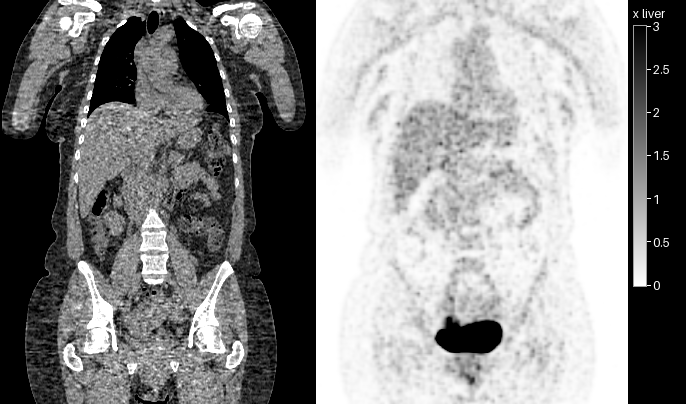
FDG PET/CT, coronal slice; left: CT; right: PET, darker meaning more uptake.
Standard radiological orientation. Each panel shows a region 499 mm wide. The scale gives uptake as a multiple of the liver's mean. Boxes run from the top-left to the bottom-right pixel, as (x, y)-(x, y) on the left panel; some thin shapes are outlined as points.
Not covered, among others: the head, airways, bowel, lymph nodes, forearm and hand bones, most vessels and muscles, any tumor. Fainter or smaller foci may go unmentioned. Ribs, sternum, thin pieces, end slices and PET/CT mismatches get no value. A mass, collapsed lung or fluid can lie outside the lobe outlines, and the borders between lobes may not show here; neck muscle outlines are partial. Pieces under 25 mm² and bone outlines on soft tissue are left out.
The plane lies in the middle of the trunk.
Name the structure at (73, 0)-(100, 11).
Right clavicle, mean uptake 0.4 times the liver's.
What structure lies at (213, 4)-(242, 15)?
Left clavicle, mean uptake 0.3 times the liver's.
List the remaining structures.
Right upper lobe: (97, 18)-(145, 72); mean uptake 0.2 times the liver's
Right iliac vein: (127, 272)-(140, 298)
Left iliopsoas: (168, 231)-(217, 308); mean uptake 0.2 times the liver's
Inferior vena cava: (135, 177)-(146, 214)
Aorta: (145, 29)-(174, 90) and (152, 177)-(164, 207); mean uptake 0.9 times the liver's
Left upper lobe: (174, 19)-(224, 103); mean uptake 0.2 times the liver's
Right lower lobe: outline (112, 98) (121, 98) (122, 100) (132, 103) (121, 103) (120, 101) (102, 103) (88, 116) (91, 104) (96, 104) (97, 102) (104, 100) (111, 100)
Left gluteus maximus: (227, 378)-(238, 403); mean uptake 0.2 times the liver's
Urinary bladder: (128, 337)-(142, 344) and (167, 340)-(176, 346); peak above 3 times the liver's mean, the top of the scale
Vertebrae (parts of four levels): (152, 0)-(159, 2) and (141, 209)-(163, 227) and (140, 231)-(167, 251) and (141, 255)-(167, 273); mean uptake 0.7 times the liver's
Pulmonary artery: (161, 50)-(176, 71); mean uptake 0.7 times the liver's
Stomach: (177, 127)-(201, 150); mean uptake 0.8 times the liver's
Left femur: (197, 326)-(224, 353) and (225, 341)-(243, 368); mean uptake 0.4 times the liver's
Liver: (79, 102)-(187, 219); here 1.0 times the whole liver's mean
Right inferior pubic (ischiopubic) ramus: (127, 363)-(135, 374)
Left gluteus medius: (223, 275)-(243, 339); mean uptake 0.2 times the liver's
Left humerus: (239, 12)-(261, 39); mean uptake 0.5 times the liver's
Right scapula: (68, 7)-(93, 37) and (59, 0)-(72, 6); mean uptake 0.5 times the liver's
Right femur: (83, 328)-(108, 353) and (63, 344)-(82, 371); mean uptake 0.3 times the liver's
Left iliac vein: outline (167, 272) (170, 272) (175, 284) (182, 291) (185, 300) (184, 305) (180, 302) (173, 285) (166, 282) (165, 277)
Right humerus: (60, 16)-(72, 30)
Left ribs: (186, 20)-(196, 30) and (206, 37)-(212, 43) and (214, 54)-(218, 59) and (219, 70)-(224, 78) and (224, 89)-(228, 96) and (227, 104)-(231, 110) and (230, 119)-(234, 125) and (232, 135)-(235, 142) and (232, 154)-(236, 161) and (235, 179)-(237, 185)
Sacrum: (144, 278)-(162, 284)
Left ventricle: (164, 85)-(196, 115); mean uptake 0.8 times the liver's
Left ilium and acetabulum: outline (225, 261) (229, 263) (232, 271) (218, 288) (213, 302) (213, 318) (217, 325) (215, 328) (202, 328) (198, 333) (194, 333) (190, 347) (188, 346) (188, 337) (190, 336) (190, 328) (197, 306) (200, 305) (209, 292) (221, 263); mean uptake 0.6 times the liver's
Right middle lobe: (90, 70)-(135, 104); mean uptake 0.2 times the liver's
Myocardium: outline (180, 82) (196, 89) (203, 98) (203, 107) (191, 118) (172, 118) (167, 115) (164, 109) (165, 101) (173, 113) (187, 116) (197, 107) (195, 95) (191, 91) (175, 85); mean uptake 0.5 times the liver's
Right atrium: (136, 78)-(162, 112); mean uptake 0.9 times the liver's
Left scapula: (221, 12)-(240, 37) and (243, 3)-(254, 12); mean uptake 0.2 times the liver's
Spleen: (225, 146)-(230, 156)
Right gluteus maximus: (65, 373)-(81, 403) and (60, 323)-(61, 330); mean uptake 0.2 times the liver's
Right ilium and acetabulum: outline (80, 261) (86, 263) (92, 272) (98, 292) (111, 306) (111, 324) (114, 329) (116, 350) (112, 349) (112, 340) (109, 336) (106, 336) (102, 331) (89, 331) (90, 329) (87, 327) (93, 318) (94, 307) (87, 281) (77, 267) (77, 263); mean uptake 0.6 times the liver's
Left inferior pubic (ischiopubic) ramus: (169, 360)-(178, 371)
Right ribs: (117, 20)-(126, 27) and (101, 37)-(107, 44) and (94, 57)-(98, 63) and (90, 75)-(95, 81) and (87, 91)-(91, 99) and (83, 105)-(87, 112) and (82, 119)-(85, 125) and (79, 135)-(82, 142) and (75, 149)-(79, 159) and (74, 173)-(76, 181)
Right gluteus medius: (61, 271)-(85, 344); mean uptake 0.2 times the liver's
Portal and splenic vein: (129, 154)-(143, 159) and (168, 158)-(171, 163)
Right gluteus minimus: outline (87, 291) (92, 300) (91, 317) (86, 323) (81, 339) (78, 342) (74, 342) (80, 319) (82, 318); mean uptake 0.2 times the liver's
Right iliopsoas: (92, 233)-(139, 305); mean uptake 0.2 times the liver's
Left lower lobe: (208, 102)-(228, 120)
Left gluteus minimus: (214, 293)-(231, 339); mean uptake 0.2 times the liver's
Pancreas: outline (146, 162) (150, 164) (148, 170) (139, 177) (139, 181) (132, 185) (133, 177) (138, 173) (138, 171) (142, 170) (141, 165) (145, 164) and (170, 152)-(184, 167); mean uptake 0.6 times the liver's
On PET there is increased uptake at (118, 316)-(185, 353), in or next to the urinary bladder (peak above 3 times the liver's mean, the top of the scale). The bladder's area of uptake on PET is larger than its outline on the CT.
There is increased uptake outside the named organs at (151, 375)-(157, 383) (peak uptake 2.5 times the liver's mean).